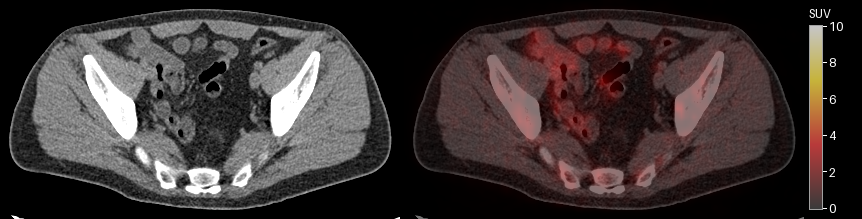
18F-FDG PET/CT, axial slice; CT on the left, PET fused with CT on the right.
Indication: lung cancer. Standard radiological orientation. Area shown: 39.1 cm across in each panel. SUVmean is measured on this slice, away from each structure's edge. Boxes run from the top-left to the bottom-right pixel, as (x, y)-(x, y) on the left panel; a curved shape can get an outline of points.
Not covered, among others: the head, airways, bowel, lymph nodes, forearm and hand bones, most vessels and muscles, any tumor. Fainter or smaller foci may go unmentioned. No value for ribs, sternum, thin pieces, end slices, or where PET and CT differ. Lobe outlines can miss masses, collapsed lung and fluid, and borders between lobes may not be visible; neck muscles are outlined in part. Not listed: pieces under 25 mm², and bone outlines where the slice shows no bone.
The slice passes through the pelvis.
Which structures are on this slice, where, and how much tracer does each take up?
| Structure | Location | Uptake |
|---|---|---|
| left iliac artery | (253, 61)-(262, 68) | - |
| right iliac artery | (139, 60)-(148, 67) | - |
| left iliac vein | (249, 71)-(258, 88) | - |
| right iliac vein | (144, 66)-(154, 79) | - |
| left gluteus maximus | outline (350, 134) (359, 135) (362, 140) (359, 150) (351, 156) (296, 171) (266, 187) (253, 188) (250, 185) (253, 177) (262, 174) (289, 152) | SUVmean 0.6 |
| right gluteus maximus | outline (42, 128) (74, 135) (117, 152) (149, 172) (157, 181) (157, 188) (143, 187) (108, 168) (52, 153) (39, 137) | SUVmean 0.5 |
| left gluteus medius | (292, 54)-(365, 144) | SUVmean 0.6 |
| right gluteus medius | (36, 58)-(111, 142) | SUVmean 0.6 |
| left gluteus minimus | outline (330, 52) (339, 55) (331, 88) (314, 113) (303, 119) (303, 109) (320, 79) (323, 58) | SUVmean 0.7 |
| right gluteus minimus | outline (67, 54) (77, 58) (86, 87) (109, 125) (99, 122) (86, 110) (70, 85) (64, 62) | SUVmean 0.6 |
| left iliopsoas | (258, 37)-(319, 91) | SUVmean 0.7 |
| right iliopsoas | (79, 40)-(143, 94) | SUVmean 0.7 |
| left ilium | (271, 51)-(319, 135) | SUVmean 1.0 |
| right ilium | (84, 54)-(135, 138) and (138, 149)-(146, 161) | SUVmean 1.1 |
| sacrum | (185, 169)-(219, 193) and (156, 162)-(176, 188) and (233, 166)-(250, 185) | SUVmean 1.1 |